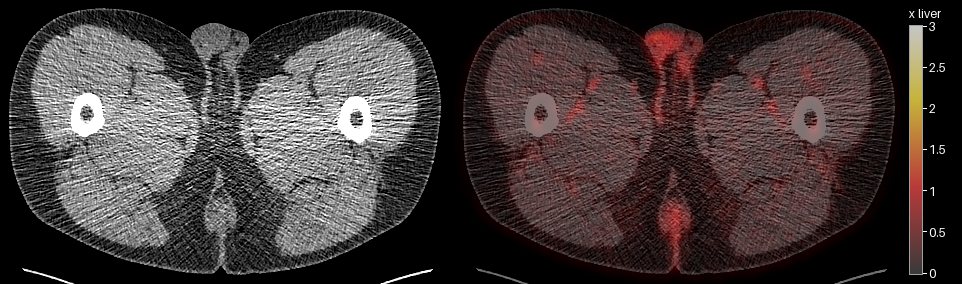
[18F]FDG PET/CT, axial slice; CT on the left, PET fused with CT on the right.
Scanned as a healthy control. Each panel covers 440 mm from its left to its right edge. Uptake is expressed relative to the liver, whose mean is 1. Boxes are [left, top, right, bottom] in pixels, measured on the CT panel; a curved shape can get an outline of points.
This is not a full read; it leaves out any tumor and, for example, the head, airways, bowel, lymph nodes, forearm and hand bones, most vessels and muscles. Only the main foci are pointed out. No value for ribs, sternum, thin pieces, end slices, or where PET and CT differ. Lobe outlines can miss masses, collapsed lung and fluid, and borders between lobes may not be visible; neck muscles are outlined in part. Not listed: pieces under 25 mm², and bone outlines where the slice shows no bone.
Level of the upper thighs, below the pelvic bones.
| Structure | Location | Uptake |
|---|---|---|
| left gluteus maximus | [281, 160, 374, 250] | mean uptake 0.2 times the liver's |
| right gluteus maximus | [63, 160, 163, 242] | mean uptake 0.2 times the liver's |
| left femur | [337, 96, 372, 143] | mean uptake 0.2 times the liver's |
| right femur | [70, 92, 104, 137] | mean uptake 0.2 times the liver's |